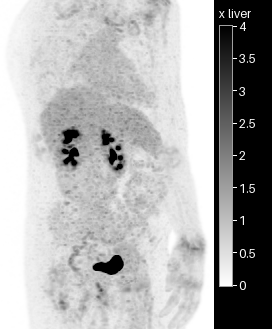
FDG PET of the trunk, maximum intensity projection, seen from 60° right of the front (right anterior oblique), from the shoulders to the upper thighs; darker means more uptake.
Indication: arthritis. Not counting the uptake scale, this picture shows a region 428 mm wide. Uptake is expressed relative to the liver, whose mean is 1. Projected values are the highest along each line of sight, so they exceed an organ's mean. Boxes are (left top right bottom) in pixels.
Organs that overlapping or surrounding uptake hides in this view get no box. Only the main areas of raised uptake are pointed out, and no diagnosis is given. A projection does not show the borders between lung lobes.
Visible uptake, head to foot:
- Heart: (82 62 163 110); up to 1.7 x liver
- Liver: (38 83 166 175); around 1.3 on the scale as projected
- Right kidney: (52 119 94 175); peak above the display maximum of 4 x liver
- Left kidney: (95 121 131 178); peak above the display maximum of 4 x liver
- Bladder: (90 251 132 278); peak above the display maximum of 4 x liver
A focus of increased uptake lies at the level of the lower neck or upper chest, 15 cm left of the midline, at (142 10 154 22); up to 1.9 x liver. Focal uptake in the lower neck or upper chest, right of the midline, at (103 16 124 26): up to 1.9 x liver.